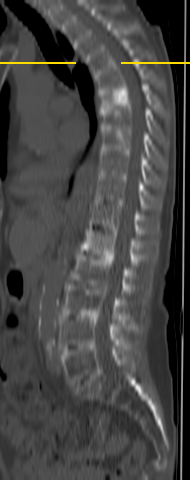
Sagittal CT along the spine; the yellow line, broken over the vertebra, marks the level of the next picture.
The slice is at T5.
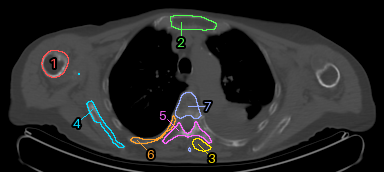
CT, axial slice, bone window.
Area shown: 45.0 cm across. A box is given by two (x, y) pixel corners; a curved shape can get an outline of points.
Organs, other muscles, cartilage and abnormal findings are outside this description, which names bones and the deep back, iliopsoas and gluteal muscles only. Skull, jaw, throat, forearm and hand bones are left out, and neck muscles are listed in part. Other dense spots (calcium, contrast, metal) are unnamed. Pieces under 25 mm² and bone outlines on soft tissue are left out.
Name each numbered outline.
1: right humerus
2: sternum
3: left deep back muscles
4: right scapula
5: T6 vertebra
6: right 6th rib
7: T5 vertebra
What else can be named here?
Left 2nd rib: (260, 47)-(270, 63)
Left 3rd rib: (275, 84)-(279, 97)
Left 4th rib: (269, 104)-(275, 114)
Left 5th rib: (257, 121)-(267, 131)
Left 6th rib: outline (202, 118) (211, 131) (220, 138) (243, 140) (244, 143) (241, 145) (227, 145) (217, 142) (214, 136) (199, 124)
Right 2nd rib: (114, 45)-(125, 61)
Right 3rd rib: (103, 80)-(107, 92)
Right 4th rib: (105, 100)-(111, 111)
Right 5th rib: (113, 119)-(121, 129)
Left humerus: (315, 62)-(339, 87)
Left scapula: outline (284, 115) (289, 115) (289, 120) (283, 129) (272, 136) (261, 147) (253, 149) (254, 146) (266, 138)
Right deep back muscles: (163, 137)-(184, 150)